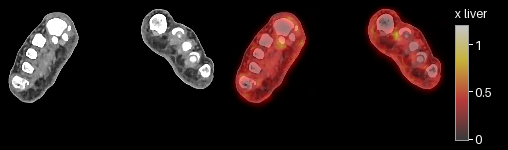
FDG PET/CT, axial slice; CT on the left, PET fused with CT on the right.
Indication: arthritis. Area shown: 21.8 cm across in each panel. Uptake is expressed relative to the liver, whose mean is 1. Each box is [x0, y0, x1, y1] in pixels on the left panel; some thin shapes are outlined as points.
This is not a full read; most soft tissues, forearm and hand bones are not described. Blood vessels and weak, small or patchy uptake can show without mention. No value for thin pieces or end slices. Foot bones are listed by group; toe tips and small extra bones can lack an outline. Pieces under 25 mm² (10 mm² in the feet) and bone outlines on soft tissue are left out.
The slice passes through the ankles or feet.
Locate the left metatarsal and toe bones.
Outline 178,28 183,29 186,39 192,43 191,50 198,54 198,61 194,64 189,61 189,54 182,50 181,43 173,37 173,29 and [149, 14, 166, 33] and [201, 65, 209, 76].
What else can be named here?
Right metatarsal bones: [47, 17, 69, 44] and [27, 34, 45, 59] and [13, 75, 25, 88] and [23, 62, 32, 73]; mean uptake 0.2 times the liver's